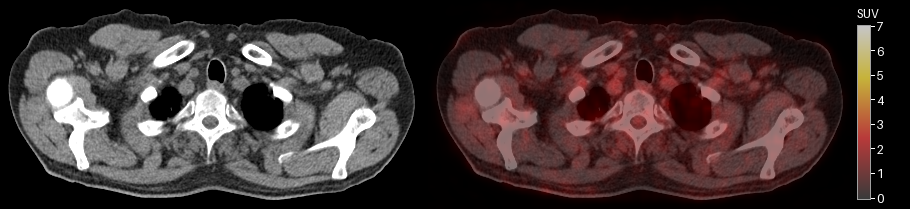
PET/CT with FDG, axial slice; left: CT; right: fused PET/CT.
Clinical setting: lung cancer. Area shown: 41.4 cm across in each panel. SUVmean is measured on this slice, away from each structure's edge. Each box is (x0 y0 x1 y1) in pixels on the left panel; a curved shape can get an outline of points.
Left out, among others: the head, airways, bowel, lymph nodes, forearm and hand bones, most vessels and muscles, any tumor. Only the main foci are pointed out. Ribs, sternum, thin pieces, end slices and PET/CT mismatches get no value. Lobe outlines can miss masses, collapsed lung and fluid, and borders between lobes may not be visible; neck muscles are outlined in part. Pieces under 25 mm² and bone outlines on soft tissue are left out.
The slice passes through the thoracic inlet.
The left upper lobe is at (243 86 280 128). The right upper lobe is at (151 90 179 119). Left deep back muscles, (215 135 248 163), SUVmean 0.9. Right deep back muscles (172 132 205 160): SUVmean 1.1. The left clavicle is at (242 44 272 65), SUVmean 0.8. Right clavicle (153 41 193 67): SUVmean 0.8. Right humerus (45 78 76 109): SUVmean 0.7. The left scapula is at outline 360,107 371,110 375,120 356,135 353,151 345,165 345,176 333,177 339,150 334,146 316,147 327,141, SUVmean 0.9. The right scapula is at outline 77,96 87,109 108,113 108,120 83,138 88,165 82,169 69,146 73,128 58,121 53,113, SUVmean 0.9. Vertebrae (parts of two levels) (197 90 225 103) and outline 198,101 223,104 225,119 239,126 223,132 210,149 196,129 177,129 178,124 194,119: SUVmean 1.0. Right ribs: (141 87 156 102) and (176 102 193 118) and (140 121 163 134). The left ribs are at (274 87 291 102) and (227 108 237 115) and (274 121 297 137).